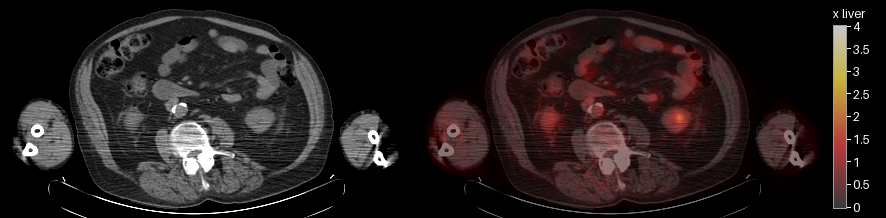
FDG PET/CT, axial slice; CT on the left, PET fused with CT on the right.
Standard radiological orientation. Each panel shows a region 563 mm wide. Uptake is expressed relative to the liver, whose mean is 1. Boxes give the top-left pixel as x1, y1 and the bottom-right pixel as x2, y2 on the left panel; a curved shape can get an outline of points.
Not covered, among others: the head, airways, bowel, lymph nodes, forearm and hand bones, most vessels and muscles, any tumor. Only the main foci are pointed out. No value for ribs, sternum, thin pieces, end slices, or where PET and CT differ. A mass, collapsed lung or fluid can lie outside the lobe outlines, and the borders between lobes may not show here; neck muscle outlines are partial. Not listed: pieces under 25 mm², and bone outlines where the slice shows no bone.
Abdominal level.
Anatomy and uptake:
- Left kidney: x1=245 y1=108 x2=274 y2=132; about 1.2 x liver
- Right kidney: x1=124 y1=110 x2=142 y2=129
- Aorta: x1=172 y1=102 x2=186 y2=117; about 0.7 x liver
- IVC: x1=166 y1=97 x2=178 y2=109
- Left paraspinal muscles: x1=209 y1=158 x2=259 y2=191; about 0.2 x liver
- Right paraspinal muscles: x1=142 y1=173 x2=200 y2=200; about 0.4 x liver
- Left psoas muscle: x1=208 y1=118 x2=232 y2=145; about 0.2 x liver
- Right psoas muscle: x1=156 y1=131 x2=171 y2=163; about 0.3 x liver
- Vertebrae (parts of two levels): outline 189,122 199,125 211,148 215,151 230,152 233,156 215,153 212,156 212,165 209,167 204,157 198,157 202,150 191,149 185,155 186,158 194,159 188,164 191,173 187,173 183,166 184,157 173,144 183,142 173,141 171,135 178,125 and x1=199 y1=158 x2=208 y2=170 and x1=190 y1=161 x2=197 y2=173 and x1=202 y1=180 x2=208 y2=188
Increased uptake in or close to the left kidney lies at x1=262 y1=115 x2=264 y2=119; up to 2.2 x liver.